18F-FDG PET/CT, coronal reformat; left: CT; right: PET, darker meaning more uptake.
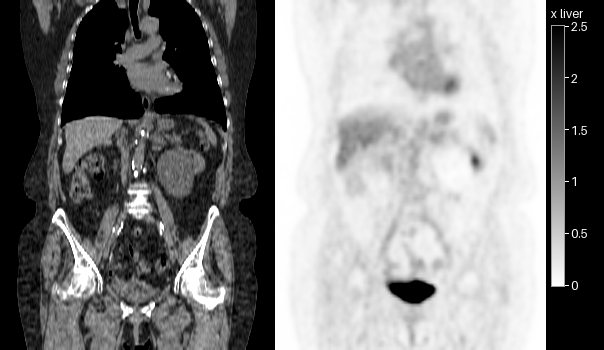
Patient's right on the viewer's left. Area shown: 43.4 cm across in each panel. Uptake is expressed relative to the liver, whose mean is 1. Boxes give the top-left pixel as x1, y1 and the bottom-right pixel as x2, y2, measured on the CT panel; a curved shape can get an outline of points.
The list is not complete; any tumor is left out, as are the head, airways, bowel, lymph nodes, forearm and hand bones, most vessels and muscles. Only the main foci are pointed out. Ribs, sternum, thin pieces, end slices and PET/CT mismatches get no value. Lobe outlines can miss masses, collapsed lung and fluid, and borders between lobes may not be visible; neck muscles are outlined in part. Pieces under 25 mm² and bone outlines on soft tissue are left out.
The plane lies in the middle of the trunk.
The left adrenal gland is at x1=152 y1=131 x2=165 y2=146. Right adrenal gland: x1=115 y1=128 x2=126 y2=146. The urinary bladder is at x1=112 y1=281 x2=158 y2=302, peak above 2.5 times the liver's mean, the top of the scale. Left kidney: x1=175 y1=150 x2=205 y2=183. The liver is at x1=62 y1=116 x2=121 y2=171, here 1.0 times the whole liver's mean. Left lower lobe x1=155 y1=62 x2=225 y2=130: mean uptake 0.2 times the liver's. The right lower lobe is at x1=61 y1=69 x2=142 y2=124, mean uptake 0.2 times the liver's. The right middle lobe is at x1=70 y1=59 x2=123 y2=74, mean uptake 0.2 times the liver's. The left upper lobe is at x1=149 y1=0 x2=210 y2=77, mean uptake 0.2 times the liver's. Right upper lobe, x1=73 y1=0 x2=127 y2=61, mean uptake 0.2 times the liver's. Pancreas at x1=171 y1=134 x2=180 y2=143. Spleen: outline 196,119 203,119 208,127 211,128 212,133 215,134 215,140 217,141 215,146 212,146 204,128 198,121 196,121 and x1=188 y1=116 x2=193 y2=118. Stomach: x1=159 y1=119 x2=173 y2=130. Myocardium: x1=164 y1=78 x2=181 y2=96. The left atrium is at x1=128 y1=62 x2=167 y2=90, mean uptake 0.9 times the liver's. Aorta x1=132 y1=131 x2=147 y2=174 and x1=141 y1=16 x2=158 y2=30: mean uptake 0.8 times the liver's. Left iliac artery: x1=157 y1=222 x2=169 y2=246. Right iliac artery: x1=110 y1=222 x2=122 y2=243. Left iliac vein at x1=144 y1=212 x2=154 y2=224. The left external iliac vein is at x1=169 y1=247 x2=175 y2=261. The right common iliac vein is at x1=118 y1=209 x2=125 y2=224. Right iliac vein at x1=103 y1=241 x2=110 y2=258. Inferior vena cava at x1=119 y1=137 x2=128 y2=180. The pulmonary artery is at x1=122 y1=37 x2=159 y2=61, mean uptake 0.8 times the liver's. Left gluteus medius, x1=212 y1=216 x2=230 y2=280, mean uptake 0.3 times the liver's. Right gluteus medius x1=42 y1=225 x2=60 y2=283: mean uptake 0.3 times the liver's. The left gluteus minimus is at x1=203 y1=241 x2=216 y2=283, mean uptake 0.3 times the liver's. Right gluteus minimus x1=58 y1=234 x2=72 y2=280: mean uptake 0.3 times the liver's. Left iliopsoas, outline 159,197 165,200 170,209 179,241 184,241 185,237 194,237 201,225 204,225 203,236 200,237 199,243 187,258 181,262 181,265 174,247 171,246 166,236 165,228 160,218 and x1=195 y1=306 x2=201 y2=318, mean uptake 0.3 times the liver's. Right iliopsoas, outline 107,209 113,209 113,224 97,261 92,261 81,244 75,240 73,231 79,234 80,237 88,237 89,241 94,241 and x1=71 y1=300 x2=81 y2=315, mean uptake 0.3 times the liver's. The left ilium and acetabulum are at outline 212,206 216,206 218,215 209,228 206,243 203,247 203,255 200,262 203,274 188,274 179,284 176,293 174,293 175,278 188,256 200,243 207,227 209,209, mean uptake 0.4 times the liver's. Left pubic bone: x1=141 y1=303 x2=154 y2=318. Right ilium and acetabulum, outline 56,209 62,209 67,227 86,255 89,256 100,275 102,281 101,293 98,293 97,284 93,283 91,277 86,277 85,274 75,274 75,256 67,234 55,221 52,221, mean uptake 0.5 times the liver's. Right pubic bone at x1=121 y1=303 x2=132 y2=318. Left femur, x1=181 y1=275 x2=224 y2=308, mean uptake 0.2 times the liver's. Right femur, x1=53 y1=275 x2=95 y2=299, mean uptake 0.3 times the liver's. Vertebrae (parts of two levels): x1=130 y1=191 x2=148 y2=205 and x1=130 y1=209 x2=147 y2=218. Right ribs: x1=86 y1=6 x2=91 y2=11 and x1=77 y1=19 x2=80 y2=24 and x1=72 y1=34 x2=74 y2=40 and x1=69 y1=53 x2=72 y2=58 and x1=67 y1=66 x2=70 y2=71 and x1=63 y1=81 x2=66 y2=86 and x1=60 y1=97 x2=62 y2=105 and x1=58 y1=119 x2=59 y2=124 and x1=58 y1=137 x2=61 y2=143. Left ribs at x1=196 y1=9 x2=200 y2=15 and x1=203 y1=22 x2=206 y2=30 and x1=208 y1=41 x2=211 y2=46 and x1=212 y1=56 x2=215 y2=65 and x1=218 y1=78 x2=221 y2=86 and x1=223 y1=97 x2=226 y2=105 and x1=226 y1=119 x2=229 y2=127 and x1=223 y1=144 x2=226 y2=149.